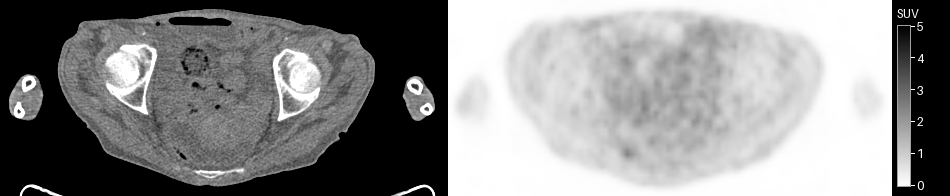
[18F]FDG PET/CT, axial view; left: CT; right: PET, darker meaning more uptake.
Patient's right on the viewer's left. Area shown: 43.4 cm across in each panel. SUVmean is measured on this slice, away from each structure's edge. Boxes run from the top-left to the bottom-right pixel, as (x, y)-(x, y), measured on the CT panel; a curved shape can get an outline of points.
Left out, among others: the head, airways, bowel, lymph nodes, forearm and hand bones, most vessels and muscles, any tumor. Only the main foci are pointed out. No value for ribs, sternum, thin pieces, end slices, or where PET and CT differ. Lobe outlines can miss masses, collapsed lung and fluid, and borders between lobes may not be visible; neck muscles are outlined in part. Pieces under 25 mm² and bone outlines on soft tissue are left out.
The slice passes through the pelvis.
The left external iliac or femoral artery is at (287, 34)-(298, 41). Right external iliac or femoral artery: (136, 27)-(144, 35). Left external iliac or femoral vein: (281, 40)-(286, 47). Right external iliac or femoral vein at (144, 34)-(152, 43). The left gluteus maximus is at outline (336, 116) (346, 118) (306, 152) (270, 166) (261, 167) (254, 163) (265, 151) (287, 141) (297, 131), mean SUV 0.8. The right gluteus maximus is at outline (84, 105) (98, 108) (169, 154) (181, 172) (120, 149) (84, 112), mean SUV 0.7. The left gluteus medius is at (325, 65)-(364, 116), mean SUV 0.8. Right gluteus medius (60, 50)-(96, 103): mean SUV 0.7. The left gluteus minimus is at outline (341, 59) (349, 64) (346, 79) (329, 103) (318, 109) (316, 102) (330, 84), mean SUV 0.8. Right gluteus minimus: outline (87, 48) (90, 67) (106, 88) (109, 98) (94, 92) (85, 81) (82, 64). Left iliopsoas muscle, (290, 34)-(326, 50), mean SUV 0.9. Right iliopsoas muscle, (107, 22)-(139, 43), mean SUV 0.9. Left iliac bone and acetabulum, (273, 48)-(320, 119), mean SUV 1.0. Right iliac bone and acetabulum, (110, 44)-(156, 113), mean SUV 0.9. The sacrum is at (196, 168)-(243, 176). Left femur, (288, 60)-(321, 92), mean SUV 0.6. Right femur, (104, 49)-(139, 88), mean SUV 0.8.